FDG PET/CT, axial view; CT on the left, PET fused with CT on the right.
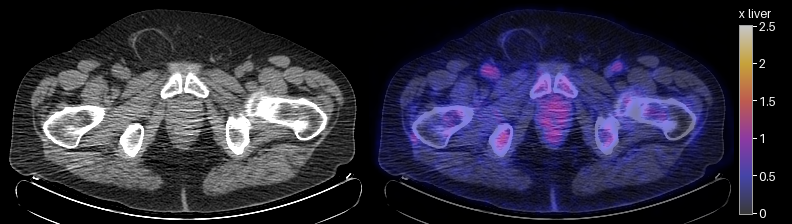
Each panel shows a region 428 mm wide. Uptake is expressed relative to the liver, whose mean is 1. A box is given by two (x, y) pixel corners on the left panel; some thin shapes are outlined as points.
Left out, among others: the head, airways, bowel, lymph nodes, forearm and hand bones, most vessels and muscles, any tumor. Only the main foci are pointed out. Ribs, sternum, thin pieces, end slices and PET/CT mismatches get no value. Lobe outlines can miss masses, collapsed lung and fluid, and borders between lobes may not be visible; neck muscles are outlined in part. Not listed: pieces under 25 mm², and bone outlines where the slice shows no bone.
Pelvis.
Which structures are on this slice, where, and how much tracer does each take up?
[{"structure": "left femoral artery", "location": "(244, 62)-(253, 70)"}, {"structure": "right femoral artery", "location": "(112, 65)-(121, 74)"}, {"structure": "left femoral vein", "location": "(235, 66)-(244, 76)"}, {"structure": "right femoral vein", "location": "(122, 69)-(129, 76)"}, {"structure": "left gluteus maximus", "location": "(205, 145)-(309, 195)", "uptake": "mean uptake 0.2 times the liver's"}, {"structure": "right gluteus maximus", "location": "(49, 149)-(160, 189)", "uptake": "mean uptake 0.3 times the liver's"}, {"structure": "left iliopsoas", "location": "(260, 68)-(288, 93)", "uptake": "mean uptake 0.2 times the liver's"}, {"structure": "right iliopsoas", "location": "(82, 76)-(107, 99)", "uptake": "mean uptake 0.4 times the liver's"}, {"structure": "left ischium", "location": "(226, 117)-(250, 154)", "uptake": "mean uptake 0.6 times the liver's"}, {"structure": "left pubic bone", "location": "(184, 72)-(208, 97)", "uptake": "mean uptake 0.7 times the liver's"}, {"structure": "right ischium", "location": "(120, 124)-(143, 156)", "uptake": "mean uptake 0.8 times the liver's"}, {"structure": "right hip bone", "location": "(160, 73)-(181, 98)", "uptake": "mean uptake 0.8 times the liver's"}, {"structure": "left femur", "location": "(246, 92)-(326, 139)", "uptake": "mean uptake 0.4 times the liver's"}, {"structure": "right femur", "location": "(43, 105)-(104, 147)", "uptake": "mean uptake 0.5 times the liver's"}]